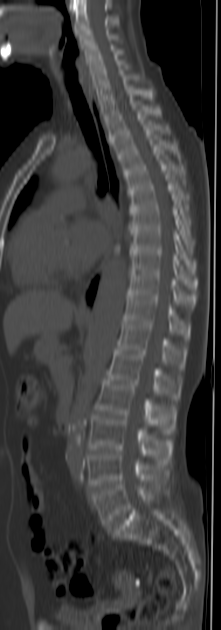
CT, curved sagittal reformat along the spine, bone window.
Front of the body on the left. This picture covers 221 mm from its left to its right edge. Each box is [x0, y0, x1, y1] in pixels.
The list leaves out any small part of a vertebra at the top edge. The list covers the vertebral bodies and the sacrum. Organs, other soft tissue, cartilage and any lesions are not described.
C2 at [74, 0, 89, 34] (cut by the top edge). C3: [80, 33, 94, 44]. The C4 vertebra is at [85, 45, 100, 59]. The C5 vertebra is at [89, 60, 103, 74]. The C6 vertebra is at [92, 74, 107, 89]. The C7 vertebra is at [98, 88, 112, 99]. The T1 vertebra is at [102, 104, 117, 115]. T2 at [108, 120, 125, 135]. The T3 vertebra is at [113, 138, 132, 154]. T4: [121, 155, 142, 171]. T5 at [127, 170, 149, 189]. T6 at [131, 190, 155, 209]. T7: [132, 210, 159, 229]. T8: [133, 230, 160, 249]. T9 at [132, 255, 159, 271]. The T10 vertebra is at [130, 275, 158, 295]. The T11 vertebra is at [125, 300, 155, 324]. T12: [119, 325, 149, 351]. L1: [109, 355, 142, 381]. L2: [97, 383, 131, 414]. L3: [89, 418, 125, 446]. The L4 vertebra is at [88, 455, 122, 484]. The L5 vertebra is at [95, 489, 129, 520]. The sacrum and coccyx are at [113, 510, 198, 619].